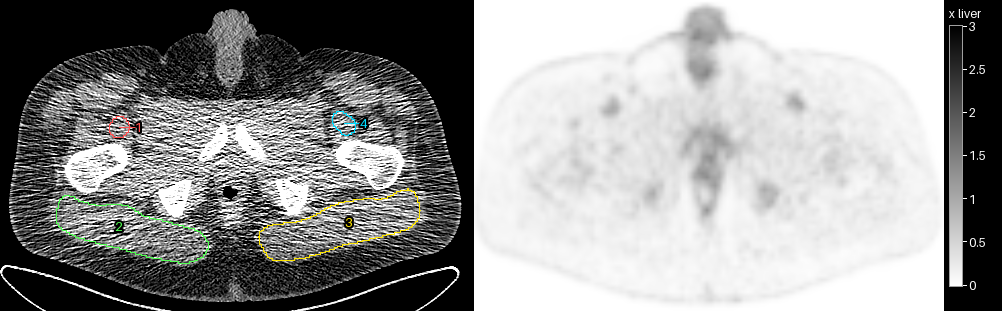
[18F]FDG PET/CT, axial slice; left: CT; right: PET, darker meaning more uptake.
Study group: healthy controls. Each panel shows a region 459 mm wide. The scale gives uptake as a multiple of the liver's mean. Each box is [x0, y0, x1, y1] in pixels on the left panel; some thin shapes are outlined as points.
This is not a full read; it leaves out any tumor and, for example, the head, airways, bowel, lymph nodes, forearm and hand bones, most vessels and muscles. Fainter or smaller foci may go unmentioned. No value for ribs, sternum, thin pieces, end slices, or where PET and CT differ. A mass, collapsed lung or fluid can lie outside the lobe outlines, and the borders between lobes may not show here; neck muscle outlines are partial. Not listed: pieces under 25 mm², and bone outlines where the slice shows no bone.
Pelvis.
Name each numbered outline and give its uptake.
1: right iliopsoas muscle, about 0.2 x liver
2: right gluteus maximus, about 0.2 x liver
3: left gluteus maximus, about 0.2 x liver
4: left iliopsoas muscle, about 0.3 x liver
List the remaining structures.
Left ischium: [272, 178, 308, 215]; about 0.7 x liver
Left pubis: [235, 122, 269, 169]; about 1.0 x liver
Right ischium: [158, 178, 192, 217]; about 0.6 x liver
Right pubis: [195, 124, 229, 170]; about 0.9 x liver
Left femur: [335, 140, 403, 189]; about 0.3 x liver
Right femur: [64, 143, 128, 192]; about 0.4 x liver